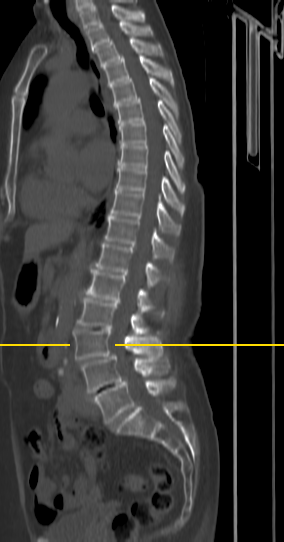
The yellow line on this side view shows where the following axial slice lies.
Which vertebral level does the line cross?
The slice is at L3.
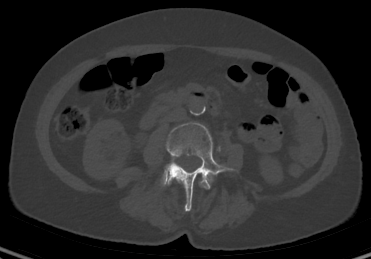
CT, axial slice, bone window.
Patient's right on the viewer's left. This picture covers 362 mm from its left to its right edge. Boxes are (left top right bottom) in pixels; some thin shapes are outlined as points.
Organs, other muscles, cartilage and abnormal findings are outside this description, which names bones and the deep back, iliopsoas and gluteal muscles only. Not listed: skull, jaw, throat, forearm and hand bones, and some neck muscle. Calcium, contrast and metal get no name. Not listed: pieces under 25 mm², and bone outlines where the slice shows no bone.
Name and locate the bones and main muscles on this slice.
Structures:
Part of L2: (199 176 209 188)
L3 vertebra: outline 189,122 200,124 207,130 212,142 212,159 232,170 218,172 211,180 198,173 192,183 190,209 185,210 184,183 176,178 169,181 169,167 174,164 191,173 202,164 202,160 194,154 172,156 166,143 171,130
Part of L4: (160 168 169 186)
Left deep back muscles: (196 184 249 229)
Right deep back muscles: (124 182 181 226)
Left psoas: (225 139 241 167)
Right psoas: (143 128 164 163)